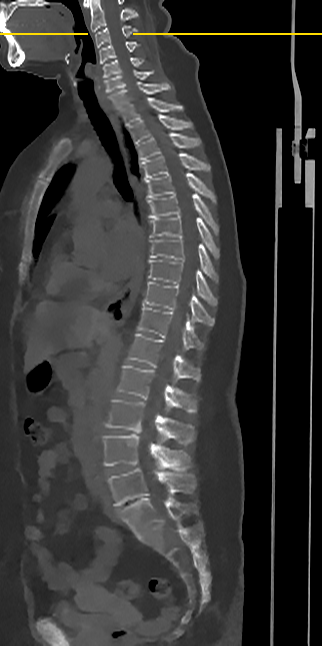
Sagittal CT along the spine; the yellow line, broken over the vertebra, marks the level of the next picture.
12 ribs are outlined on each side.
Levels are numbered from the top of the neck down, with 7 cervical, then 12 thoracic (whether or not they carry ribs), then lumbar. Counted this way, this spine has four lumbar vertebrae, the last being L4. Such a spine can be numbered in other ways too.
The line runs through the body of C3.
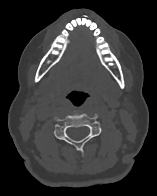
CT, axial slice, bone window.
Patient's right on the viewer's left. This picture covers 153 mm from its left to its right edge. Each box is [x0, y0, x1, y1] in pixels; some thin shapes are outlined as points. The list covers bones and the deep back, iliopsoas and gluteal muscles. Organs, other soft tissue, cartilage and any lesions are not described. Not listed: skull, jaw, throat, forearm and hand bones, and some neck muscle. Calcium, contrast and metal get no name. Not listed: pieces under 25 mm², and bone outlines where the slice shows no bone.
C3: [52, 114, 102, 150].